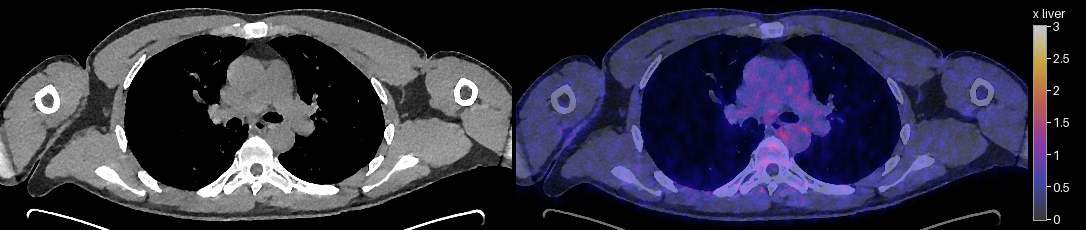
FDG PET/CT, transverse slice; left: CT; right: fused PET/CT.
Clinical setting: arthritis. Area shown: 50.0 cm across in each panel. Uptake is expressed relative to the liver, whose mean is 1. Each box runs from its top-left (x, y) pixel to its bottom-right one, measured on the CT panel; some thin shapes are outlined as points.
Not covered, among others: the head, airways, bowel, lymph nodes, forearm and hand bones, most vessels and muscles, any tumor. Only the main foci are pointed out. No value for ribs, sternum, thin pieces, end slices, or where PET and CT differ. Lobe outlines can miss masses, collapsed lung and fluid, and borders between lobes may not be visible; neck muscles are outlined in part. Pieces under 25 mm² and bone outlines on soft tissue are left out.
Chest.
Lower lobe of the left lung, (279, 136) to (363, 184), about 0.3 x liver. The lower lobe of the right lung is at (140, 125) to (248, 190), about 0.3 x liver. Upper lobe of the left lung, (270, 35) to (384, 166), about 0.2 x liver. The upper lobe of the right lung is at (124, 35) to (244, 163), about 0.2 x liver. The aorta is at (227, 58) to (263, 89) and (265, 125) to (294, 152), about 0.8 x liver. The pulmonary artery is at outline (272, 59) (283, 60) (290, 68) (290, 98) (300, 115) (310, 123) (308, 132) (295, 129) (273, 102) (251, 115) (217, 118) (218, 111) (236, 105) (257, 89), about 0.8 x liver. Left paraspinal muscles (260, 185) to (297, 204): about 0.6 x liver. Right paraspinal muscles, (217, 187) to (251, 207), about 0.6 x liver. Left humerus, (454, 78) to (478, 106), about 0.4 x liver. Right humerus, (35, 85) to (59, 114), about 0.3 x liver. Left scapula at outline (404, 156) (413, 156) (414, 158) (417, 158) (418, 161) (413, 166) (407, 167) (406, 169) (396, 170) (386, 180) (382, 181) (372, 189) (364, 190) (365, 185) (374, 185) (386, 178) (388, 173). Right scapula, outline (100, 167) (111, 168) (124, 184) (135, 190) (142, 190) (143, 195) (120, 184) (104, 180) (96, 172), about 0.6 x liver. Sternum at (238, 22) to (268, 37). The vertebrae (parts of two levels) are at (222, 138) to (292, 193) and (252, 185) to (260, 195), about 0.8 x liver. Right ribs at (124, 53) to (146, 85) and (115, 123) to (125, 150) and outline (235, 159) (238, 169) (229, 176) (219, 192) (208, 196) (195, 195) (198, 190) (218, 179) and (137, 171) to (159, 190). Left ribs: (371, 76) to (387, 101) and (385, 123) to (393, 142) and (368, 156) to (384, 173) and outline (275, 159) (298, 179) (317, 185) (334, 185) (339, 188) (339, 192) (319, 194) (295, 188) (275, 169).